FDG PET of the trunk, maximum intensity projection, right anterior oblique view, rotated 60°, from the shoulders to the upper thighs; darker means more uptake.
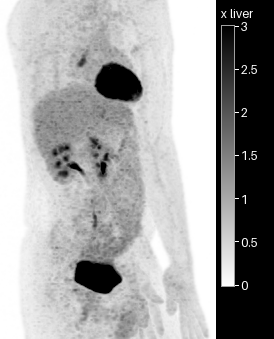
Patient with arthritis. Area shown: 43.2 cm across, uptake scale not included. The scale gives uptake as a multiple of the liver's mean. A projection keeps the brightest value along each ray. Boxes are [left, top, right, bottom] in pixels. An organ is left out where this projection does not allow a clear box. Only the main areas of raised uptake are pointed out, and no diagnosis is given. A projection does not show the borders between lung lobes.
The heart is at [78, 53, 144, 109], peak above the display maximum of 3 x liver. Liver [31, 83, 140, 162]: around 1.2 on the scale as projected. Left kidney [82, 127, 116, 184]: peak above the display maximum of 3 x liver. Right kidney [42, 134, 81, 183]: peak above the display maximum of 3 x liver. Bladder [72, 259, 123, 294]: peak above the display maximum of 3 x liver.
Focal uptake in the chest, near the midline, at [77, 48, 88, 67]: up to 2.4 x liver.